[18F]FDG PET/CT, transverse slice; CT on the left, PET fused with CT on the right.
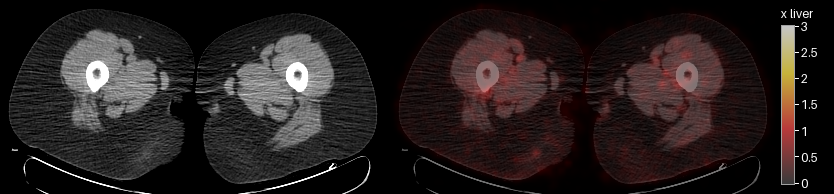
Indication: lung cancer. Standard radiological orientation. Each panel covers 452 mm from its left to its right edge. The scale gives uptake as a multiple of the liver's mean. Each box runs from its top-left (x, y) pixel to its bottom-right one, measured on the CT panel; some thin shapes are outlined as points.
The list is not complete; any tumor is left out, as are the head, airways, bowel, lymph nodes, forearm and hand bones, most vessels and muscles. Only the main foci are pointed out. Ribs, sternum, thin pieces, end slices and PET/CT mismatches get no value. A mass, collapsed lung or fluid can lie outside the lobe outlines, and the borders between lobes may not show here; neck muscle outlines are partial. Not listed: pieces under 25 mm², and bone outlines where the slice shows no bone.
Upper thighs.
On this slice:
Left gluteus maximus: (278, 105) to (318, 144); mean uptake 0.2 times the liver's
Right gluteus maximus: (77, 105) to (96, 127); mean uptake 0.2 times the liver's
Left femur: (286, 62) to (307, 91); mean uptake 0.3 times the liver's
Right femur: (86, 61) to (108, 90); mean uptake 0.3 times the liver's